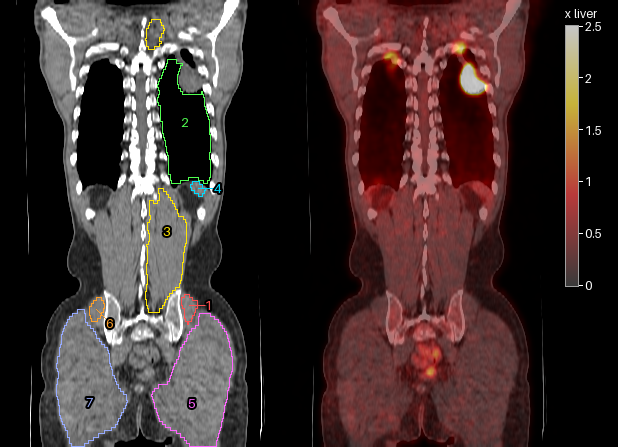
FDG PET/CT, coronal reformat; left: CT; right: fused PET/CT.
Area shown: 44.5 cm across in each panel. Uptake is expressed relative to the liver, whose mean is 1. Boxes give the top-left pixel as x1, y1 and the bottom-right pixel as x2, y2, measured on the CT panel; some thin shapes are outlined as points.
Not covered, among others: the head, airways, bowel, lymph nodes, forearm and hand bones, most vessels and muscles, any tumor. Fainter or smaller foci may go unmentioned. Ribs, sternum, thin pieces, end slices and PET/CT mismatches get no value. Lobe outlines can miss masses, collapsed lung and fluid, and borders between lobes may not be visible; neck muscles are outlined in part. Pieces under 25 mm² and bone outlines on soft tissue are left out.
The plane lies in the back part of the trunk.
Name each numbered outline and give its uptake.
1: left gluteus medius, mean uptake 0.3 times the liver's
2: left lower lobe, mean uptake 0.4 times the liver's
3: left deep back muscles, mean uptake 0.4 times the liver's
4: spleen
5: left gluteus maximus, mean uptake 0.3 times the liver's
6: right gluteus medius, mean uptake 0.3 times the liver's
7: right gluteus maximus, mean uptake 0.3 times the liver's
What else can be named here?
Right lower lobe: x1=78 y1=69 x2=123 y2=187; mean uptake 0.3 times the liver's
Left upper lobe: x1=177 y1=50 x2=193 y2=71 and x1=170 y1=56 x2=174 y2=58
Right upper lobe: x1=89 y1=59 x2=115 y2=77
Right deep back muscles: x1=97 y1=191 x2=139 y2=318 and x1=119 y1=22 x2=139 y2=55; mean uptake 0.4 times the liver's
Left ilium: x1=165 y1=291 x2=182 y2=340; mean uptake 0.5 times the liver's
Right ilium: x1=103 y1=291 x2=119 y2=340; mean uptake 0.5 times the liver's
Sacrum and coccyx: outline 141,306 143,306 142,312 145,316 153,316 154,319 158,319 161,316 164,324 169,325 171,340 165,337 163,331 156,324 151,324 145,318 138,318 134,324 145,325 151,331 152,337 141,337 140,340 132,340 132,331 135,325 127,324 123,328 120,343 112,343 113,331 120,327 123,319 136,319 140,315 and x1=136 y1=388 x2=141 y2=390; mean uptake 0.6 times the liver's
Left scapula: outline 226,0 237,0 237,5 224,27 221,27 218,31 214,44 214,55 218,66 215,87 213,75 216,71 216,63 215,59 211,58 212,44 210,38 201,37 200,33 190,33 189,28 196,28 197,31 208,31 210,34 222,18; mean uptake 0.3 times the liver's
Right scapula: outline 48,6 53,9 58,24 64,33 68,34 69,38 83,38 84,34 91,34 96,28 94,37 88,37 87,40 78,40 74,44 74,65 72,69 75,75 74,90 72,90 69,77 72,56 70,55 68,44 56,28 52,27 48,19 43,18 42,15 42,9 47,9; mean uptake 0.4 times the liver's
Vertebrae (parts of 16 levels): x1=142 y1=16 x2=145 y2=24 and x1=141 y1=28 x2=143 y2=37 and x1=139 y1=41 x2=145 y2=52 and x1=121 y1=47 x2=127 y2=55 and x1=153 y1=47 x2=161 y2=55 and x1=132 y1=53 x2=151 y2=65 and x1=126 y1=63 x2=137 y2=74 and x1=143 y1=63 x2=155 y2=74 and x1=131 y1=78 x2=134 y2=90 and x1=146 y1=78 x2=148 y2=90 and x1=132 y1=97 x2=135 y2=108 and x1=146 y1=97 x2=149 y2=108 and x1=132 y1=116 x2=136 y2=127 and x1=147 y1=116 x2=151 y2=127 and x1=147 y1=128 x2=153 y2=143 and x1=129 y1=131 x2=137 y2=149 and x1=130 y1=147 x2=139 y2=171 and x1=146 y1=147 x2=155 y2=171 and x1=129 y1=169 x2=157 y2=193 and x1=131 y1=191 x2=134 y2=199 and x1=154 y1=194 x2=156 y2=199 and x1=140 y1=200 x2=145 y2=218 and x1=141 y1=225 x2=145 y2=237 and x1=140 y1=244 x2=144 y2=265 and x1=140 y1=269 x2=144 y2=283 and x1=139 y1=284 x2=142 y2=296
Right ribs: x1=86 y1=44 x2=117 y2=55 and x1=116 y1=59 x2=124 y2=68 and x1=80 y1=66 x2=88 y2=77 and x1=123 y1=78 x2=129 y2=87 and x1=76 y1=88 x2=82 y2=96 and x1=124 y1=97 x2=130 y2=105 and x1=74 y1=106 x2=79 y2=118 and x1=124 y1=113 x2=130 y2=124 and x1=124 y1=128 x2=128 y2=140 and x1=72 y1=131 x2=77 y2=143 and x1=121 y1=150 x2=128 y2=158 and x1=70 y1=153 x2=76 y2=165 and x1=118 y1=175 x2=125 y2=187 and x1=77 y1=181 x2=81 y2=193 and x1=86 y1=209 x2=93 y2=218
Left ribs: x1=179 y1=31 x2=191 y2=40 and x1=162 y1=44 x2=176 y2=52 and x1=189 y1=47 x2=202 y2=58 and x1=158 y1=59 x2=164 y2=68 and x1=198 y1=66 x2=207 y2=77 and x1=151 y1=78 x2=156 y2=90 and x1=203 y1=84 x2=210 y2=96 and x1=151 y1=94 x2=156 y2=105 and x1=206 y1=103 x2=213 y2=115 and x1=152 y1=113 x2=158 y2=121 and x1=211 y1=125 x2=216 y2=140 and x1=155 y1=128 x2=161 y2=140 and x1=212 y1=153 x2=218 y2=165 and x1=159 y1=153 x2=166 y2=158 and x1=161 y1=172 x2=169 y2=183 and x1=210 y1=181 x2=214 y2=193 and x1=198 y1=206 x2=204 y2=218
There is a focus of increased uptake in the chest, left of the midline, next to the left lower lobe and the left upper lobe (peak over 2.5 x liver, where the scale ends), at x1=177 y1=63 x2=203 y2=93. Focal uptake in the chest, left of the midline, next to a left rib and the left upper lobe, at x1=174 y1=44 x2=183 y2=52: peak uptake 2.3 times the liver's mean. A focus of increased uptake lies in the chest, right of the midline, next to the right upper lobe and a right rib, at x1=102 y1=53 x2=115 y2=62; peak uptake 1.8 times the liver's mean.